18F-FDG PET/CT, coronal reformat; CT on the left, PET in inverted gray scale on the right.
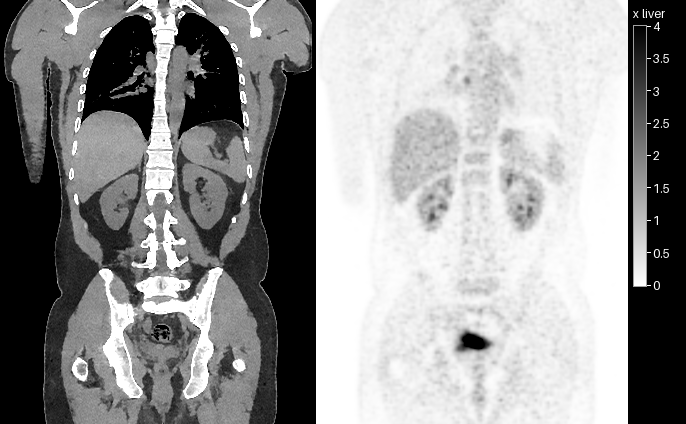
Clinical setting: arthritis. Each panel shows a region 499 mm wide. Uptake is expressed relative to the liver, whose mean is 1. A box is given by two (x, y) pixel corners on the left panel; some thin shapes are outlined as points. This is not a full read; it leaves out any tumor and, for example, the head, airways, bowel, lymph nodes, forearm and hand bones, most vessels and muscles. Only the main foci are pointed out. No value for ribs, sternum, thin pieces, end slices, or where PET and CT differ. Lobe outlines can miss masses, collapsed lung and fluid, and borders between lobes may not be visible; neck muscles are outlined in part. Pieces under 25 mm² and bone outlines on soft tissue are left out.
The plane lies in the middle of the trunk.
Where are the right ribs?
At (127, 0)-(141, 10) and (144, 14)-(150, 19) and (100, 28)-(111, 37) and (152, 29)-(154, 33) and (90, 50)-(95, 58) and (83, 68)-(88, 77) and (80, 85)-(84, 93) and (77, 100)-(82, 112) and (75, 118)-(79, 130) and (72, 141)-(76, 154) and (69, 169)-(72, 179) and (74, 194)-(76, 203).
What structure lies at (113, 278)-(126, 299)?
Right iliopsoas.
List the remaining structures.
Left ilium and ischium: outline (211, 268) (221, 268) (221, 273) (216, 281) (209, 305) (207, 338) (211, 343) (212, 349) (207, 360) (207, 383) (193, 397) (185, 398) (183, 390) (190, 379) (192, 358) (201, 334) (201, 329) (193, 323) (197, 293) (205, 284); mean uptake 0.5 times the liver's
Pulmonary artery: (188, 59)-(196, 65)
Right gluteus maximus: (66, 379)-(104, 423) and (65, 330)-(76, 358); mean uptake 0.2 times the liver's
Left gluteus maximus: (216, 370)-(255, 423) and (238, 321)-(258, 364); mean uptake 0.2 times the liver's
Left kidney: (182, 163)-(228, 228); mean uptake 1.2 times the liver's
Right femur: (72, 358)-(86, 379); mean uptake 0.1 times the liver's
Left lower lobe: (179, 83)-(242, 135); mean uptake 0.3 times the liver's
Left gluteus medius: (214, 274)-(248, 352); mean uptake 0.3 times the liver's
Right psoas: (131, 193)-(144, 239); mean uptake 0.2 times the liver's
Left femur: (234, 359)-(243, 369)
Right ilium, acetabulum and ischium: outline (102, 268) (111, 270) (111, 293) (119, 303) (125, 303) (127, 310) (126, 315) (129, 322) (122, 328) (121, 335) (130, 359) (132, 379) (141, 390) (137, 398) (126, 394) (119, 387) (116, 382) (115, 370) (109, 364) (103, 349) (104, 344) (112, 334) (112, 311) (105, 293) (105, 281) (99, 273); mean uptake 0.4 times the liver's
Right lower lobe: (81, 68)-(153, 138); mean uptake 0.3 times the liver's
Right gluteus minimus: outline (107, 314) (109, 316) (109, 333) (97, 352) (94, 352) (98, 341) (104, 333) (104, 319)
Stomach: (183, 126)-(215, 145); mean uptake 0.9 times the liver's
Spleen: (182, 135)-(245, 180); mean uptake 0.8 times the liver's
Aorta: (169, 46)-(187, 130); mean uptake 0.8 times the liver's
Right adrenal gland: (133, 160)-(140, 169)
Left upper lobe: (175, 13)-(238, 97); mean uptake 0.3 times the liver's
Liver: (74, 110)-(143, 202); here 1.0 times the whole liver's mean
Portal and splenic vein: (215, 151)-(221, 157)
Sacrum: (141, 296)-(195, 320) and (128, 304)-(134, 319); mean uptake 0.6 times the liver's
Left ribs: (185, 0)-(204, 14) and (178, 11)-(184, 18) and (218, 26)-(227, 33) and (230, 44)-(236, 50) and (235, 58)-(241, 65) and (239, 74)-(243, 84) and (240, 91)-(245, 103) and (243, 113)-(248, 125) and (244, 138)-(248, 152) and (247, 165)-(250, 177) and (242, 193)-(246, 203) and (232, 218)-(234, 222)
Right upper lobe: (89, 15)-(153, 74); mean uptake 0.2 times the liver's
Vertebrae (parts of 17 levels): (142, 0)-(156, 8) and (169, 0)-(183, 7) and (154, 10)-(174, 28) and (154, 30)-(173, 42) and (156, 43)-(172, 57) and (155, 58)-(168, 69) and (155, 70)-(167, 84) and (154, 85)-(165, 98) and (154, 100)-(165, 114) and (152, 116)-(169, 130) and (147, 133)-(171, 147) and (146, 150)-(173, 167) and (145, 169)-(173, 187) and (147, 189)-(172, 203) and outline (166, 209) (174, 218) (177, 219) (177, 222) (170, 222) (168, 224) (165, 237) (163, 223) and (143, 213)-(155, 228) and outline (169, 230) (175, 239) (178, 240) (183, 238) (185, 242) (171, 243) (170, 250) (166, 253) (163, 241) (166, 243) (168, 242) and (140, 233)-(157, 252) and (166, 250)-(187, 268) and (132, 251)-(155, 267) and (135, 275)-(189, 297); mean uptake 0.7 times the liver's
Right scapula: outline (62, 0) (70, 1) (76, 6) (88, 5) (94, 1) (78, 14) (75, 34) (65, 32) (65, 26) (71, 22) (73, 16); mean uptake 0.3 times the liver's
Right kidney: (99, 173)-(137, 228); mean uptake 1.3 times the liver's
Right gluteus medius: (71, 275)-(103, 354); mean uptake 0.3 times the liver's
Left scapula: outline (230, 0) (237, 1) (243, 5) (251, 5) (255, 1) (265, 0) (256, 9) (256, 12) (252, 14) (252, 23) (260, 29) (257, 37) (252, 38) (250, 35) (250, 15) (247, 9); mean uptake 0.3 times the liver's
Increased uptake in or close to the left kidney lies at (191, 174)-(195, 184), (202, 205)-(205, 209) and (211, 206)-(215, 217); highest among them: peak uptake 2.6 times the liver's mean. Increased uptake in or close to the right kidney lies at (113, 195)-(115, 198), (113, 213)-(118, 220) and (122, 204)-(129, 208); brightest of these: peak uptake 2.7 times the liver's mean.
Focal uptake in the chest, right of the midline, next to the right lower lobe and the spine, at (148, 78)-(153, 83): peak uptake 1.9 times the liver's mean.
Further areas of uptake in the abdomen or pelvis: (141, 330)-(174, 350); peak over 4 x liver, where the scale ends.